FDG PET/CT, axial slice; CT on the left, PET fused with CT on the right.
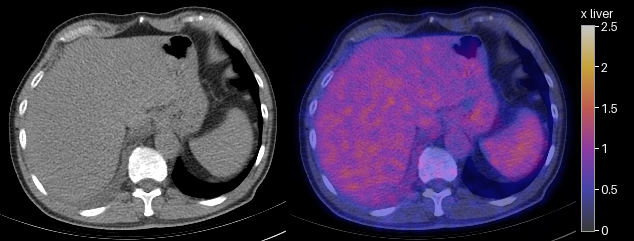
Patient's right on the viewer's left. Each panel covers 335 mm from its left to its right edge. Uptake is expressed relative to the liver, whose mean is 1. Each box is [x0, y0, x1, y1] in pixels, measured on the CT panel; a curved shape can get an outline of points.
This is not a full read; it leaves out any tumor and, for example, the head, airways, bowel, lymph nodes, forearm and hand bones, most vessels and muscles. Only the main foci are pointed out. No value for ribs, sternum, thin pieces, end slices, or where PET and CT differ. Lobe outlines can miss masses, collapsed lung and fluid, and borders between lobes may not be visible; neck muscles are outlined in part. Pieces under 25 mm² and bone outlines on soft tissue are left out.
Level of the lung bases and upper abdomen.
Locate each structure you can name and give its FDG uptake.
Liver [27, 35, 177, 198]: here 1.0 times the whole liver's mean. Lower lobe of the left lung, outline 178,158 188,174 211,184 228,183 236,179 255,160 240,183 233,188 217,196 200,197 183,192 174,182 173,172 and outline 229,48 240,53 254,76 258,85 259,107 252,95 251,85 235,69 and [260, 116, 261, 132], about 0.3 x liver. The upper lobe of the left lung is at [224, 42, 232, 48]. Spleen [189, 107, 252, 176]: about 1.0 x liver. The stomach with its contents is at [160, 34, 208, 136], about 0.9 x liver. Aorta [155, 131, 179, 157]: about 0.7 x liver. IVC at [124, 117, 135, 125]. Left paraspinal muscles, [153, 195, 197, 217], about 0.3 x liver. The right paraspinal muscles are at [106, 199, 143, 219], about 0.4 x liver. The vertebra is at [129, 149, 165, 181] and outline 137,190 147,194 155,190 160,192 150,200 151,214 145,215 145,202 142,198 133,194. Right ribs at [32, 71, 42, 87] and [19, 100, 26, 114] and [19, 130, 24, 147] and [32, 175, 45, 193] and [80, 206, 109, 215]. The left ribs are at [255, 74, 262, 86] and [261, 104, 267, 118] and [256, 146, 264, 164] and [199, 197, 225, 205].